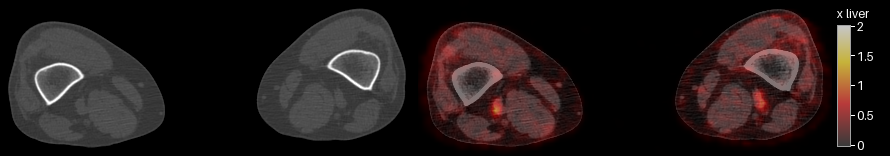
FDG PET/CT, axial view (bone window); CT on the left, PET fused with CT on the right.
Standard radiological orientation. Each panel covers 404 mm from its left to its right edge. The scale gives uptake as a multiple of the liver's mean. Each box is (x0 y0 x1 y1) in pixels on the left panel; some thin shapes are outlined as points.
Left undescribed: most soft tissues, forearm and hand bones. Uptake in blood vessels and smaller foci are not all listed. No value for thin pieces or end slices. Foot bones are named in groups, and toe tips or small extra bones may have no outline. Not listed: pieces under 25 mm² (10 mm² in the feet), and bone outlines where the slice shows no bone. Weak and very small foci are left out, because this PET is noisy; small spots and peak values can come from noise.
Thigh level.
| Structure | Location | Uptake |
|---|---|---|
| left femur | (326 49 380 90) | mean uptake 0.1 times the liver's |
| right femur | (34 62 83 104) | mean uptake 0.1 times the liver's |